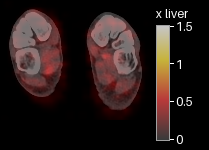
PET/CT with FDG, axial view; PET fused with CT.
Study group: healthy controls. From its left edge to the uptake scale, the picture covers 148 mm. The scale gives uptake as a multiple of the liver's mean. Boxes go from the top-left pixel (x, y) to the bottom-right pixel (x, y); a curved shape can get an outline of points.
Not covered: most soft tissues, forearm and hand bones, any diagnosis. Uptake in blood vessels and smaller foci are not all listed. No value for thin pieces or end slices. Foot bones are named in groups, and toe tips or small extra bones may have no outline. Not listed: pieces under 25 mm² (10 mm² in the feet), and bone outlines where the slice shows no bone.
The slice passes through the ankles or feet.
| Structure | Location | Uptake |
|---|---|---|
| left tarsal bones | (92, 15) to (136, 74) | about 0.1 x liver |
| right tarsal bones | (13, 12) to (50, 73) | about 0.1 x liver |